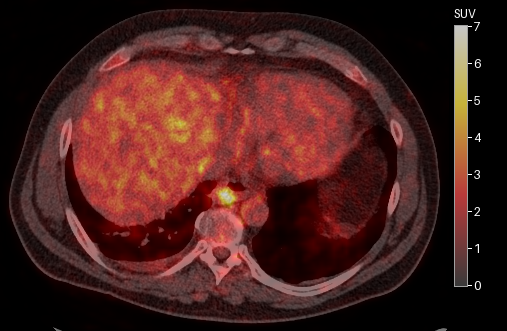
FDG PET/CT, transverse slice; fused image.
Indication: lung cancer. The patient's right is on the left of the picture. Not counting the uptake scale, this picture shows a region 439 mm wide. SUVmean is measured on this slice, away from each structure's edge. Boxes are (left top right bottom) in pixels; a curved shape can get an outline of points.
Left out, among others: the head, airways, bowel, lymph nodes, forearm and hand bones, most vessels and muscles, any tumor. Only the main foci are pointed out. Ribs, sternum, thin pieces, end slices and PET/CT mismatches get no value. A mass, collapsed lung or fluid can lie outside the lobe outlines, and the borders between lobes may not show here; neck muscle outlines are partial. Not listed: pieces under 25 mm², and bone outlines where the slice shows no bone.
Level of the lung bases and upper abdomen.
Outlined structures:
Liver: (73 61 220 224); mean SUV 2.7
Lower lobe of the left lung: outline 376,127 391,136 395,150 395,173 379,237 365,254 335,274 298,283 269,274 259,264 253,250 253,238 269,220 267,199 270,190 315,182 315,206 323,220 313,220 312,224 329,238 351,238 378,212 389,177 390,159 386,141 372,132; mean SUV 0.6
Lower lobe of the right lung: outline 206,181 214,183 208,192 202,194 210,199 209,206 195,215 191,235 179,250 147,259 130,259 129,255 128,258 114,258 102,251 101,247 112,237 127,238 134,232 133,227 150,229 155,221 163,221 167,214 172,217 179,214 180,210 172,212 181,202 193,199 195,190 and outline 69,150 82,201 104,221 119,228 100,230 97,233 105,236 101,241 92,239 87,233 70,200 66,177; mean SUV 0.9
Heart muscle: (261 105 354 181); mean SUV 1.9
Right atrium: (223 114 251 152)
Left ventricle: (269 131 326 164)
Right ventricle: (238 73 346 133); mean SUV 1.8
Aorta: (241 198 269 227); mean SUV 1.9
IVC: (204 150 231 177)
Left paraspinal muscles: (223 271 271 301); mean SUV 0.8
Right paraspinal muscles: (162 265 212 295); mean SUV 0.8
Vertebrae (parts of two levels): (196 213 203 226) and (227 216 242 263) and (201 248 214 260) and (201 258 234 283)
Right ribs: (99 52 126 70) and (59 119 71 157) and outline 67,210 74,214 101,261 114,272 98,263 79,243 70,226 and outline 201,240 204,249 196,257 177,270 161,275 186,257
Left ribs: (390 121 402 144) and (387 184 399 215) and outline 242,245 266,275 292,287 314,287 357,269 345,280 317,294 289,294 263,283 252,274 240,256
A focus of increased uptake lies in the lower chest or upper abdomen, near the midline, at (217 188 235 205); peak above the display maximum of SUV 7.